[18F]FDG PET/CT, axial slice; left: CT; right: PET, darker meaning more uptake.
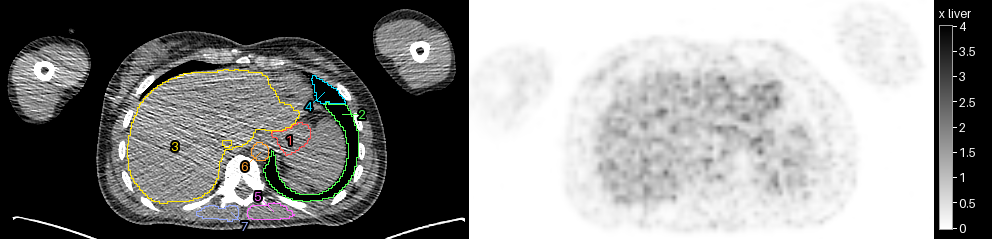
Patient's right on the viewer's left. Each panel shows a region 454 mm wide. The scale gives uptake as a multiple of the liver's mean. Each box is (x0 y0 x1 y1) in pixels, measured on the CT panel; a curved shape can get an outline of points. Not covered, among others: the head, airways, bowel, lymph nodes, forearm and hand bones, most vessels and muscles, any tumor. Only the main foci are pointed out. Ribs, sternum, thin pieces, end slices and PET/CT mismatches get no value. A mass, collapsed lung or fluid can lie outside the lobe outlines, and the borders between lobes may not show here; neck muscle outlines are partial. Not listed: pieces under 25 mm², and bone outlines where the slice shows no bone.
Level of the lung bases and upper abdomen.
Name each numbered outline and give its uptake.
1: stomach with its contents, about 1.4 x liver; within 1 cm of its outline or inside it: up to 2.2 x liver
2: lower lobe of the left lung
3: liver, here 1.0 times the whole liver's mean
4: upper lobe of the left lung
5: left paraspinal muscles, about 0.2 x liver
6: aorta, about 1.0 x liver
7: right paraspinal muscles, about 0.3 x liver
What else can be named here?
Middle lobe of the right lung: outline 190,61 205,62 213,66 209,69 177,72 150,87 160,76
Spleen: (286 121 344 187); about 0.8 x liver
Heart muscle: (298 85 306 96); up to 2.2 x liver
Right ventricle: (279 77 294 88)
IVC: (223 141 230 146)
Left humerus: (410 41 429 62); about 0.1 x liver
Right humerus: (34 61 54 80); about 0.3 x liver
Vertebra: (221 156 264 207); about 0.9 x liver
Right ribs: (138 76 154 93) and (124 109 132 127) and (119 142 124 158) and (122 171 132 190) and (217 186 224 193) and (141 197 157 210) and (183 198 210 209)
Left ribs: (338 83 349 99) and (353 113 361 128) and (358 143 363 158) and (355 165 361 181) and (332 191 344 204) and (279 197 304 207)